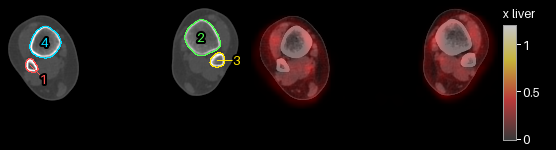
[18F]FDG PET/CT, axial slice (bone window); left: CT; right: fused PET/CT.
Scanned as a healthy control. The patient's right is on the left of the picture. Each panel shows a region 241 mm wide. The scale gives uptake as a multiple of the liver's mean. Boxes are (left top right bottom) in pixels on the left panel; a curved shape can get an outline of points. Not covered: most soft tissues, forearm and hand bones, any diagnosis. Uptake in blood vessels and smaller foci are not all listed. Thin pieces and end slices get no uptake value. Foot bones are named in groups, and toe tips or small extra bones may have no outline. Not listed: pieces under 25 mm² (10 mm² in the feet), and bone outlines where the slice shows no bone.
Lower legs.
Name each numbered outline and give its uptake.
1: right fibula
2: left tibia, mean uptake 0.1 times the liver's
3: left fibula
4: right tibia, mean uptake 0.1 times the liver's